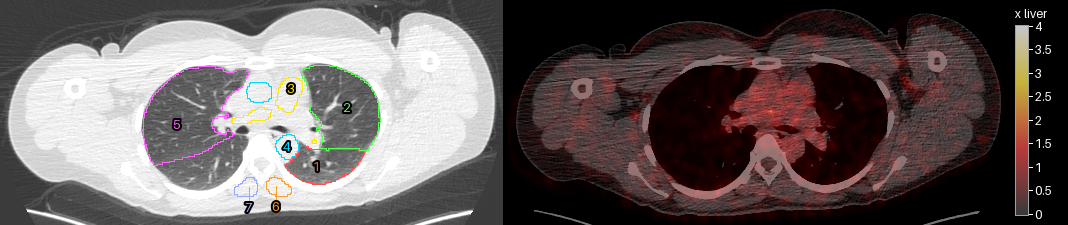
18F-FDG PET/CT, transverse slice (lung window); left: CT; right: fused PET/CT.
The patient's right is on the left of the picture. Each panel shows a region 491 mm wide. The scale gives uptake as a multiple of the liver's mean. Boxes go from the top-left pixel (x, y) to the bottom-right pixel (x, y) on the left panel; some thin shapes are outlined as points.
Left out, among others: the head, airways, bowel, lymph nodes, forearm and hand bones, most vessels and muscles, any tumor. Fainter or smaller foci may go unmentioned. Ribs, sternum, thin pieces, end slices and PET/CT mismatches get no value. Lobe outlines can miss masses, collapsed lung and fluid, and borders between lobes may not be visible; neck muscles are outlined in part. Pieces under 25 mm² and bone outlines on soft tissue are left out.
Thoracic level.
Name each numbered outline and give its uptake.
1: left lower lobe, mean uptake 0.3 times the liver's
2: left upper lobe, mean uptake 0.2 times the liver's
3: pulmonary artery, mean uptake 0.9 times the liver's
4: aorta, mean uptake 0.8 times the liver's
5: right upper lobe, mean uptake 0.2 times the liver's
6: left deep back muscles, mean uptake 0.2 times the liver's
7: right deep back muscles, mean uptake 0.4 times the liver's
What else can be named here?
Right lower lobe: (155, 135) to (248, 190); mean uptake 0.2 times the liver's
Left humerus: (420, 50) to (439, 71); mean uptake 0.3 times the liver's
Right humerus: (64, 78) to (85, 98); mean uptake 0.3 times the liver's
Left scapula: (366, 156) to (398, 189)
Right scapula: (121, 162) to (160, 196)
Sternum: (244, 57) to (275, 69)
Vertebrae (parts of two levels): (248, 135) to (273, 152) and (248, 155) to (257, 169) and (265, 157) to (274, 171) and (251, 170) to (271, 183)
Right ribs: (174, 55) to (213, 72) and (135, 104) to (142, 129) and (138, 144) to (147, 165) and outline (244, 153) (248, 161) (240, 178) (219, 193) (197, 199) (175, 193) (166, 186) (165, 183) (168, 183) (195, 192) (216, 189) (237, 171)
Left ribs: (306, 55) to (341, 66) and (369, 80) to (381, 97) and (380, 110) to (385, 136) and outline (277, 157) (293, 177) (314, 186) (342, 180) (362, 164) (364, 166) (344, 185) (317, 193) (289, 182) (275, 163)